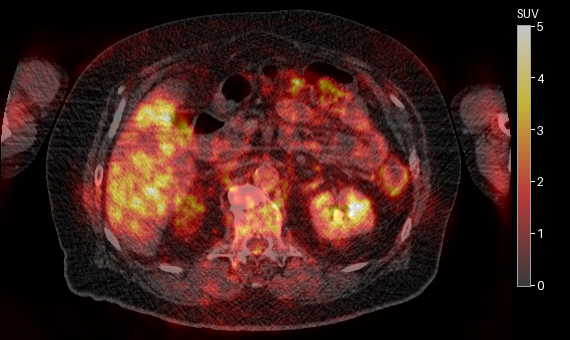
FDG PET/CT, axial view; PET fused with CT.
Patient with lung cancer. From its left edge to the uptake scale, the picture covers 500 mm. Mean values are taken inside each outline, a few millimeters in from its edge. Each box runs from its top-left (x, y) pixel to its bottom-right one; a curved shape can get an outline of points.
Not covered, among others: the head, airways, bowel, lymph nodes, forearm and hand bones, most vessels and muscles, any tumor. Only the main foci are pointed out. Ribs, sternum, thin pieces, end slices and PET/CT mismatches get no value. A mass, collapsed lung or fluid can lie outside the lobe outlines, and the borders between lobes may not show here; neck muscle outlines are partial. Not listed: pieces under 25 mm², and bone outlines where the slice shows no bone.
Abdominal level.
Left kidney, (309, 187) to (373, 238), SUVmean 2.8, above the liver. Liver (106, 81) to (194, 255): SUVmean 2.3 away from the foci. Pancreas, (217, 113) to (251, 157), SUVmean 0.9, well below the liver. The stomach is at (214, 73) to (251, 112) and (258, 61) to (283, 83), SUVmean 0.2, well below the liver. Aorta, (252, 162) to (279, 189), SUVmean 1.9, below the liver. Inferior vena cava at (218, 161) to (240, 168). Left deep back muscles, (266, 259) to (339, 297), SUVmean 0.7. Right deep back muscles (154, 262) to (248, 300): SUVmean 0.8. The vertebra is at (209, 185) to (299, 266), SUVmean 2.0. Right ribs: (111, 112) to (120, 135) and (95, 164) to (102, 184) and (104, 227) to (119, 248) and (160, 266) to (180, 271). The left ribs are at (409, 147) to (417, 175) and (401, 218) to (410, 240) and (345, 262) to (367, 271).
On PET there is increased uptake at (348, 201) to (365, 216), in or next to the left kidney (peak above SUV 5, the top of the scale).
A focus of increased uptake lies over the liver, at (146, 187) to (157, 199); peak above SUV 5, the top of the scale. A focus of increased uptake lies in the liver, at (145, 109) to (171, 122); peak SUV 4.9 in this picture. Focal uptake over the liver, at (134, 199) to (139, 205): peak SUV 4.4 in this picture.